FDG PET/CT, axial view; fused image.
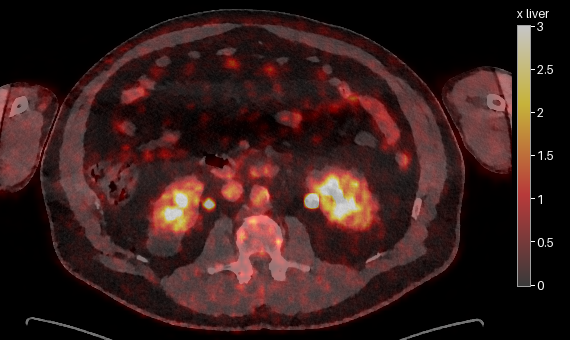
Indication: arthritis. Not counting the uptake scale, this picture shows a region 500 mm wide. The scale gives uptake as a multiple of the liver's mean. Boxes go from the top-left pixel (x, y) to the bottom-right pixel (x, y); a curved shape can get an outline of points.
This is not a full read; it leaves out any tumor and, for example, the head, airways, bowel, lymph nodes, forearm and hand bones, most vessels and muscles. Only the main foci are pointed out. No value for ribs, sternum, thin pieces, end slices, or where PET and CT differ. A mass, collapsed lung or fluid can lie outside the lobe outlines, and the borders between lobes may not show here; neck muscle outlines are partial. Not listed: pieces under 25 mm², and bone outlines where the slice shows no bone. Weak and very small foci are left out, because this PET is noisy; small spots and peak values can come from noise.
The slice passes through the abdomen.
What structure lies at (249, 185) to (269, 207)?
Aorta, mean uptake 1.4 times the liver's.
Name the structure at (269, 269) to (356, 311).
Left deep back muscles, mean uptake 0.3 times the liver's.
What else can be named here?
Right rib: (137, 255) to (146, 262)
Left kidney: (307, 167) to (375, 227); mean uptake 1.8 times the liver's
Left psoas: (286, 217) to (311, 258); mean uptake 0.3 times the liver's
Right psoas: (204, 220) to (233, 261); mean uptake 0.2 times the liver's
Left ribs: (412, 198) to (420, 219) and (366, 254) to (382, 262)
Inferior vena cava: (221, 181) to (241, 199); mean uptake 1.4 times the liver's
Right deep back muscles: (166, 274) to (256, 313); mean uptake 0.3 times the liver's
Right kidney: (152, 177) to (201, 247); mean uptake 2.0 times the liver's
Vertebra: outline (250, 216) (268, 216) (274, 220) (280, 228) (278, 253) (281, 258) (306, 265) (309, 270) (305, 272) (290, 267) (279, 278) (269, 267) (272, 256) (264, 250) (256, 250) (248, 256) (251, 270) (246, 271) (243, 281) (239, 281) (232, 270) (209, 273) (209, 268) (228, 265) (238, 259) (236, 233); mean uptake 0.8 times the liver's
Increased uptake in or close to the left kidney lies at (304, 176) to (360, 219) and (351, 182) to (357, 186); brightest of these: peak above 3 times the liver's mean, the top of the scale. On PET there is increased uptake at (162, 192) to (187, 229) and (203, 199) to (214, 208), in or next to the right kidney (highest among them: peak above 3 times the liver's mean, the top of the scale).